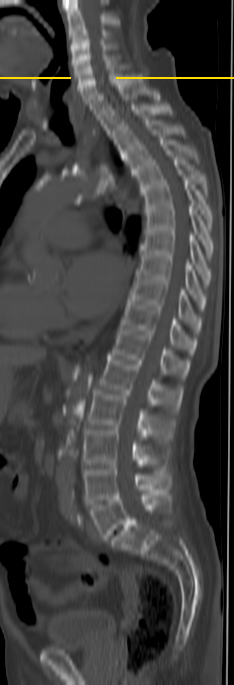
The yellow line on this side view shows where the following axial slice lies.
Level: C6.
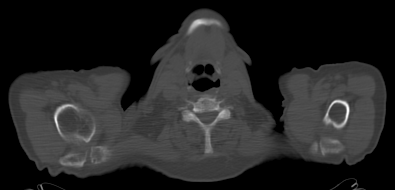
Axial CT, bone window.
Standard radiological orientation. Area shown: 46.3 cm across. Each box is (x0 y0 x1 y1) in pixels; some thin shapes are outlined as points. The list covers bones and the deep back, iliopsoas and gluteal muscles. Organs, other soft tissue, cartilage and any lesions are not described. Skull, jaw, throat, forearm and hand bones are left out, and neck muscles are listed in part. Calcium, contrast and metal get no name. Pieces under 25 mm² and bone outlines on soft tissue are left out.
C6: outline 202,97 208,97 212,99 214,98 217,101 223,100 223,101 228,106 231,107 231,108 228,110 229,112 229,117 228,118 223,118 218,120 214,124 208,133 206,133 202,127 200,126 196,121 192,119 187,121 184,119 191,118 196,120 202,125 209,125 211,123 215,122 221,116 227,114 228,113 227,111 222,109 221,110 214,109 213,110 207,110 202,112 195,112 193,111 193,105 192,104 186,108 180,108 178,109 178,108 180,107 184,107 187,105 187,102 185,100 194,103. The part of C7 is at (180 109 199 121) and (205 134 212 152) and (214 111 227 121). Right clavicle at (90 146 107 162). The left humerus is at (324 98 349 128). The right humerus is at (54 104 94 145). Left scapula at (320 137 340 152). Right scapula: (60 146 87 165). Left paraspinal muscles (part) at (214 129 234 149). Right paraspinal muscles (part): (174 129 199 151).